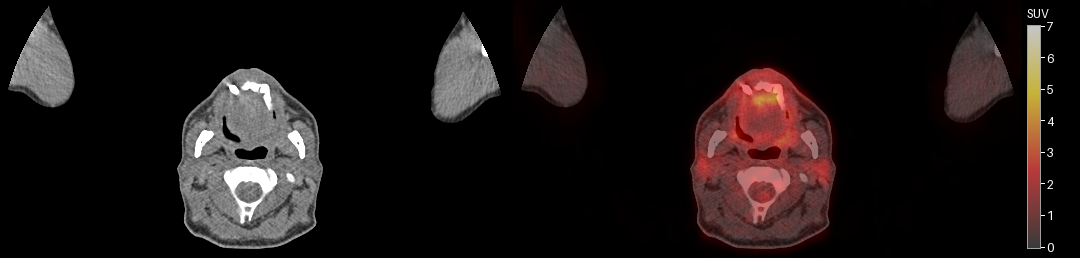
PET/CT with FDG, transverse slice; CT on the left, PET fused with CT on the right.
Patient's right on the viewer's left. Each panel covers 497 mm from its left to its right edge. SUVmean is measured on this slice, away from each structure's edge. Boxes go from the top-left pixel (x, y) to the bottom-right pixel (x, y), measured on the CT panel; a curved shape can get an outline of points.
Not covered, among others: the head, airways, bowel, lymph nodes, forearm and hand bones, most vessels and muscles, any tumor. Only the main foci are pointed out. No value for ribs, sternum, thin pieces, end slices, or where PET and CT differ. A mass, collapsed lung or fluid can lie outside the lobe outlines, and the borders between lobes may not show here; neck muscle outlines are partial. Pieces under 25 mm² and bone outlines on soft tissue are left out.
Level of the upper cervical spine.
Cervical vertebrae (parts of two levels), (227, 166) to (269, 192) and (269, 170) to (275, 184) and (224, 173) to (228, 181) and (287, 174) to (294, 181) and (238, 200) to (260, 222), SUVmean 1.7.
A focus of increased uptake lies at the level of the upper neck, over 4 cm in front of the spine, near the midline, at (228, 84) to (270, 110); peak SUV 4.2 in this picture. There is a focus of increased uptake at the level of the upper neck, left of the midline, in front of the spine (peak SUV 3.2 in this picture), at (261, 129) to (279, 145). There is a focus of increased uptake at the level of the upper neck, right of the midline, in front of the spine (peak SUV 3.1 in this picture), at (218, 130) to (227, 138). A focus of increased uptake lies at the level of the upper neck, over 4 cm in front of the spine, at (271, 109) to (278, 121); peak SUV 2.9 in this picture.